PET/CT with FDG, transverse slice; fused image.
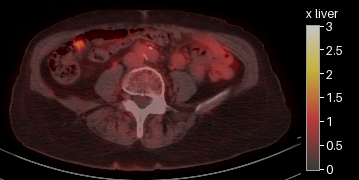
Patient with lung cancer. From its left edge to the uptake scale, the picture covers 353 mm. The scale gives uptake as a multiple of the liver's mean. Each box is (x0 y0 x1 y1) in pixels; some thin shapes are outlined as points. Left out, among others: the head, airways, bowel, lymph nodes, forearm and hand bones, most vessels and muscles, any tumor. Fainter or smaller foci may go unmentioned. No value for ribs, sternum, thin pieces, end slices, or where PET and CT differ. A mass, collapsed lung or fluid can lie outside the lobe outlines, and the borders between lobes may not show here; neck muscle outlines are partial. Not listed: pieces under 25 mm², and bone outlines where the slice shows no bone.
Lower abdomen, at the iliac crests.
[{"structure": "right common iliac artery", "location": "(135 44 147 54)"}, {"structure": "inferior vena cava", "location": "(126 53 143 64)"}, {"structure": "left deep back muscles", "location": "(146 115 191 147)", "uptake": "mean uptake 0.3 times the liver's"}, {"structure": "right deep back muscles", "location": "(87 110 134 143)", "uptake": "mean uptake 0.3 times the liver's"}, {"structure": "left psoas", "location": "(172 72 194 100)", "uptake": "mean uptake 0.2 times the liver's"}, {"structure": "right psoas", "location": "(97 65 121 99)", "uptake": "mean uptake 0.3 times the liver's"}, {"structure": "left ilium", "location": "(197 91 226 110)"}, {"structure": "vertebra", "location": "(123 67 172 137)", "uptake": "mean uptake 0.5 times the liver's"}]